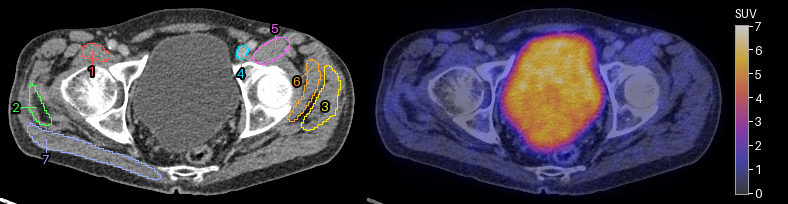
PET/CT with FDG, axial slice; CT on the left, PET fused with CT on the right.
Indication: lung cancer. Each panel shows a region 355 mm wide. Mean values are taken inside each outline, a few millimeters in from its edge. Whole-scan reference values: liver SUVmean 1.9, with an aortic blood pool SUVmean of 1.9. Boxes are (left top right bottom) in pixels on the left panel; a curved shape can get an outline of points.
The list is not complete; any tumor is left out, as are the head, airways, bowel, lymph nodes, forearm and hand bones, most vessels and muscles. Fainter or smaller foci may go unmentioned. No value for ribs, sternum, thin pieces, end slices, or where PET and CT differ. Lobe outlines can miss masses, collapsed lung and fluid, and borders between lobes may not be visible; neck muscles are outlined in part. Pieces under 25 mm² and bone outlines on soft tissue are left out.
The slice passes through the pelvis.
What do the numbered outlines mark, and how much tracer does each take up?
1: right iliopsoas muscle, mean SUV 0.9
2: right gluteus medius, mean SUV 0.7
3: left gluteus medius, mean SUV 0.7
4: left external iliac or femoral vein
5: left iliopsoas muscle, mean SUV 1.2
6: left gluteus minimus, mean SUV 0.8
7: right gluteus maximus, mean SUV 0.7
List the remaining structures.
Bladder: (134 34 237 141); SUV up to 6.6 here
Left external iliac or femoral artery: (247 40 255 49)
Right femoral artery: (107 40 117 49)
Right femoral vein: (118 45 129 55)
Left gluteus maximus: outline 333,116 334,130 317,150 240,175 222,175 222,170 239,157 276,140 309,133; mean SUV 0.7
Right gluteus minimus: (41 90 64 116)
Left iliac bone and acetabulum: (232 62 291 138); mean SUV 0.9
Right pelvic bone around the acetabulum: outline 144,56 148,58 129,86 126,100 125,124 131,139 129,142 116,141 96,129 87,117 106,110 115,97 118,99 121,82 112,75 110,66 140,60; mean SUV 1.0
Sacrum: (162 165 217 178)
Left femur: (255 74 294 107); mean SUV 0.5
Right femur: (59 66 116 116); mean SUV 0.5